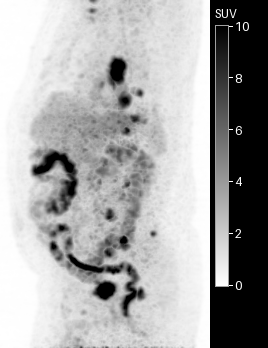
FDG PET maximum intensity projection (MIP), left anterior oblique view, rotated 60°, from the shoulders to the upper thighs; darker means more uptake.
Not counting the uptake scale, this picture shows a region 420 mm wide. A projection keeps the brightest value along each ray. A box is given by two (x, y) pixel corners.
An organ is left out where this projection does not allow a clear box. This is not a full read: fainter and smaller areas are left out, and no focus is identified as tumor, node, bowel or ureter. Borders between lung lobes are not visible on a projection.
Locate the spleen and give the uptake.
At (135, 112)-(168, 167); projected value about SUV 2.4.
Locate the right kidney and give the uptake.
At (75, 154)-(114, 198); peak SUV 6.5 in this picture.
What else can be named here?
Left kidney: (106, 151)-(161, 212); peak SUV 8.0 in this picture
Urinary bladder: (84, 272)-(120, 306); peak above SUV 10, the top of the scale
Increased uptake in the chest, near the midline covers (106, 55)-(130, 85) (peak above SUV 10, the top of the scale). Increased uptake in the right lung field, in or next to the right lower lobe covers (104, 67)-(133, 110) (peak above SUV 10, the top of the scale). There is a focus of increased uptake over the left hip bone (peak above SUV 10, the top of the scale), at (136, 286)-(146, 300). Focal uptake over the spine, at (120, 126)-(132, 137): peak SUV 9.5 in this picture. A focus of increased uptake lies over the spine, at (104, 207)-(116, 220); peak SUV 9.5 in this picture. There is a focus of increased uptake over the spine (peak SUV 9.0 in this picture), at (126, 112)-(148, 125).
Further increased uptake at (63, 235)-(140, 318), (124, 172)-(142, 219), (40, 223)-(71, 239) and (48, 240)-(64, 261) (brightest of these: peak above SUV 10, the top of the scale) lies outside the named organs, though on this projection it may overlap them. There is also increased uptake at (31, 147)-(79, 216) and (104, 145)-(134, 163) on this projection (brightest of these: peak above SUV 10, the top of the scale).